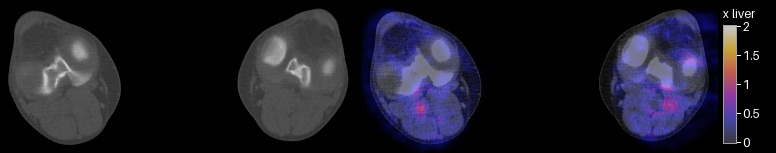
18F-FDG PET/CT, axial view (bone window); CT on the left, PET fused with CT on the right.
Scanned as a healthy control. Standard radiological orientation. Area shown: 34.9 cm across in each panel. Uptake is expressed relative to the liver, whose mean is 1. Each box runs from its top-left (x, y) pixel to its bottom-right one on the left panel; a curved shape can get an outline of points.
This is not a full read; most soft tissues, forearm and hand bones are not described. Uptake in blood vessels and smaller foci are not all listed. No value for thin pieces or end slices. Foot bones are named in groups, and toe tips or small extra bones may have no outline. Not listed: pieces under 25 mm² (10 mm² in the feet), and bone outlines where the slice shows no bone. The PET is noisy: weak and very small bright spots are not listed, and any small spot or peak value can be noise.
Knee region.
Left femur (260, 33) to (289, 69) and (318, 53) to (336, 80): about 0.2 x liver. Right femur, (67, 36) to (91, 64) and (18, 62) to (31, 80), about 0.1 x liver. Left tibia, (268, 55) to (323, 90), about 0.2 x liver. Right tibia (27, 47) to (93, 95): about 0.1 x liver.